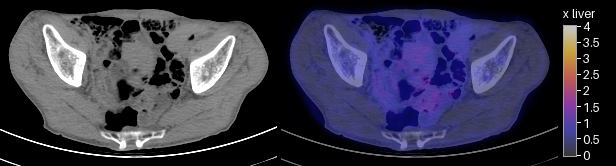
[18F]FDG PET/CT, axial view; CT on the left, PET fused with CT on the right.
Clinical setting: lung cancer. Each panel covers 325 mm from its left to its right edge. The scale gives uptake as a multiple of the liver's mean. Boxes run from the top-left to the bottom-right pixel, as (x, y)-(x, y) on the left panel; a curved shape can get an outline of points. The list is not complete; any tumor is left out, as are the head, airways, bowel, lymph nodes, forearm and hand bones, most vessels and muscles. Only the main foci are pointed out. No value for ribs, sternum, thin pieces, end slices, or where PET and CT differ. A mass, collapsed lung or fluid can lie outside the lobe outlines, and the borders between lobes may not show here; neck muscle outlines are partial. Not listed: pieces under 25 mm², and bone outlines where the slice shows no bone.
The slice passes through the pelvis.
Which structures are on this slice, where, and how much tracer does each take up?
On this slice:
- Left external iliac artery: (185, 33)-(195, 43)
- Right external iliac artery: (84, 32)-(90, 38)
- Left external iliac vein: (179, 43)-(185, 56)
- Right external iliac vein: (89, 42)-(93, 49)
- Left gluteus maximus: (169, 97)-(240, 140); mean uptake 0.3 times the liver's
- Right gluteus maximus: outline (26, 87) (47, 92) (90, 120) (97, 128) (99, 137) (86, 137) (54, 126); mean uptake 0.4 times the liver's
- Left gluteus medius: outline (249, 41) (257, 44) (262, 55) (263, 66) (259, 77) (238, 96) (207, 105) (207, 99) (246, 65); mean uptake 0.3 times the liver's
- Right gluteus medius: (11, 30)-(43, 87) and (57, 92)-(66, 98); mean uptake 0.3 times the liver's
- Left gluteus minimus: outline (244, 39) (248, 41) (239, 68) (223, 85) (212, 90) (232, 61) (237, 44); mean uptake 0.3 times the liver's
- Right gluteus minimus: outline (31, 27) (38, 30) (43, 54) (59, 80) (44, 73) (31, 57); mean uptake 0.3 times the liver's
- Left iliopsoas: (187, 24)-(234, 58); mean uptake 0.3 times the liver's
- Right iliopsoas: outline (44, 15) (60, 19) (83, 35) (88, 43) (87, 48) (83, 51) (71, 46) (54, 27) (41, 20); mean uptake 0.4 times the liver's
- Left ilium: (190, 36)-(235, 92); mean uptake 0.6 times the liver's
- Right ilium: (43, 25)-(85, 86); mean uptake 0.6 times the liver's
- Coccyx or lowest sacrum: (101, 130)-(163, 147)